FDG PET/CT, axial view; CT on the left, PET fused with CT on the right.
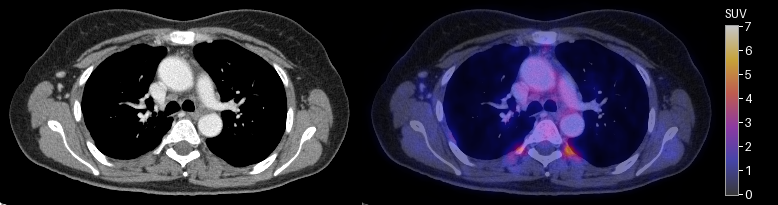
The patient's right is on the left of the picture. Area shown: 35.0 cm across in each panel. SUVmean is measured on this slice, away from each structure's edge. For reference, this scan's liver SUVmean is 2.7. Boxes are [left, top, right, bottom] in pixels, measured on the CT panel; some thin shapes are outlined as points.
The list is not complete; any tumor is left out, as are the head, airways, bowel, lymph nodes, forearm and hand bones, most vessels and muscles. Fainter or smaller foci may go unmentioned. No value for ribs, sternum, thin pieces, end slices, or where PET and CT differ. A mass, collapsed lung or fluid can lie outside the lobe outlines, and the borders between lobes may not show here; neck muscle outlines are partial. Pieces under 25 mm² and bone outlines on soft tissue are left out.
Thoracic level.
Structures:
- Left lower lobe: [206, 139, 267, 165]
- Left upper lobe: [194, 42, 285, 155]; SUVmean about 0.6, well below the liver
- Right upper lobe: [81, 45, 171, 158]; SUVmean about 0.6, well below the liver
- Aorta: [158, 57, 193, 91] and [198, 112, 222, 136]; SUVmean about 1.8, below the liver
- Pulmonary artery: [195, 76, 217, 108]
- Left deep back muscles: [189, 160, 219, 179]; SUVmean about 1.0
- Right deep back muscles: [148, 157, 179, 176]; SUVmean about 1.0
- Left scapula: [275, 127, 315, 173]
- Right scapula: [48, 120, 97, 173]
- Sternum: [170, 32, 195, 44]
- Vertebra: [168, 120, 199, 144] and [166, 149, 199, 165]; SUVmean about 2.3
- Right ribs: [80, 68, 91, 85] and [75, 102, 80, 121] and [154, 137, 168, 153] and [89, 143, 113, 165]
- Left ribs: [275, 66, 287, 85] and [286, 111, 291, 131] and [249, 157, 273, 173]
There is a focus of increased uptake in the chest, left of the midline, next to the left lower lobe (peak SUV 5.0 in this picture), at [203, 146, 212, 155].